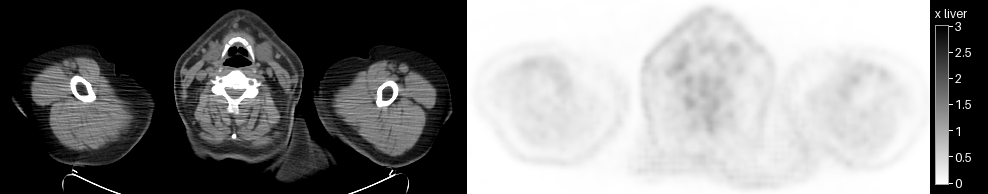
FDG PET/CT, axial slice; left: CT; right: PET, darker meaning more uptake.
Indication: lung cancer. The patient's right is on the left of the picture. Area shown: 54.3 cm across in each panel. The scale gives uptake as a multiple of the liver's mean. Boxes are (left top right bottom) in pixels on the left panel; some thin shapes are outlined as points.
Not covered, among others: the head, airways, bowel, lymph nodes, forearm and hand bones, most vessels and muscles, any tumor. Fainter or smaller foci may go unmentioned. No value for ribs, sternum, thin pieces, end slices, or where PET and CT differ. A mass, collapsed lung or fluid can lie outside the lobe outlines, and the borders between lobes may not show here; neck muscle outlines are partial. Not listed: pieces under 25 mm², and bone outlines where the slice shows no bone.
Middle of the neck.
Structures:
Left humerus: (377 81 398 106); mean uptake 0.4 times the liver's
Right humerus: (70 76 94 101); mean uptake 0.2 times the liver's
Cervical vertebra: (212 71 259 113); mean uptake 0.8 times the liver's